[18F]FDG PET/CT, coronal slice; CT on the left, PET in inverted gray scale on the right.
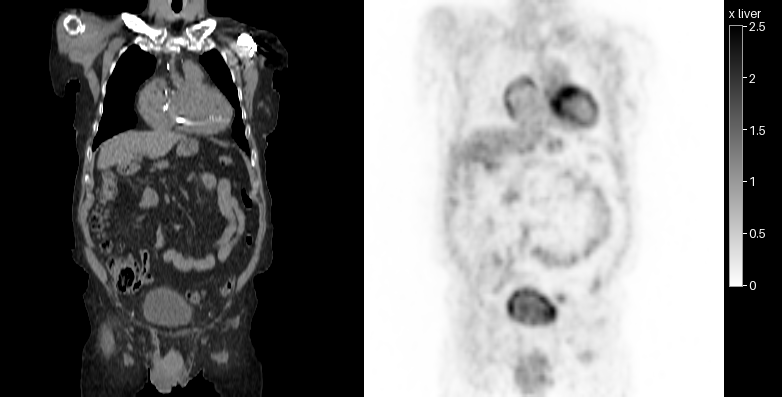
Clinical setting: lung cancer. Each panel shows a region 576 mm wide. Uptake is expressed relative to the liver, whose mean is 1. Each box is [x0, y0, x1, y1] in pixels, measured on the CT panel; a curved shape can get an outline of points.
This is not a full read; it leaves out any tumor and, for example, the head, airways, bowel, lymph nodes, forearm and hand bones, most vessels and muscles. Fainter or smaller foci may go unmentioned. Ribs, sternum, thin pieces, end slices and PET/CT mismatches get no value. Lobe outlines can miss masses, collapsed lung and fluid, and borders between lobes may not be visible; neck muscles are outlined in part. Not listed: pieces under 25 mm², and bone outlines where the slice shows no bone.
The plane lies in the front part of the trunk.
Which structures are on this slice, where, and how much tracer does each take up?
The urinary bladder is at [144, 288, 191, 324], peak uptake 2.4 times the liver's mean. Liver, [97, 128, 183, 168], mean uptake on this slice 0.9 times the whole liver's mean. The right middle lobe is at [93, 84, 138, 149], mean uptake 0.3 times the liver's. Left upper lobe [200, 50, 238, 105] and [233, 109, 249, 152]: mean uptake 0.2 times the liver's. Right upper lobe [108, 47, 155, 90]: mean uptake 0.2 times the liver's. The pancreas is at [149, 159, 168, 171]. Stomach, [176, 138, 198, 155] and [119, 163, 139, 174], mean uptake 0.8 times the liver's. Left thyroid lobe: [178, 9, 187, 18]. Right thyroid lobe: [165, 6, 177, 21]. Myocardium [188, 88, 232, 133]: mean uptake 2.1 times the liver's. Right atrium [139, 78, 170, 127]: mean uptake 0.9 times the liver's. Left ventricle, [202, 97, 226, 127], mean uptake 1.1 times the liver's. The right ventricle is at [167, 69, 205, 133], mean uptake 0.8 times the liver's. Aorta: [172, 66, 174, 77]. Pulmonary artery at [184, 63, 194, 68]. The left clavicle is at [187, 19, 215, 43], mean uptake 0.7 times the liver's. Right clavicle, outline 123,16 134,16 135,19 139,19 143,25 146,25 147,28 153,28 154,31 163,31 164,28 166,34 164,43 160,43 159,46 158,43 153,43 147,33 140,33 139,30 128,27, mean uptake 0.5 times the liver's. Right humerus, [64, 16, 83, 33], mean uptake 0.4 times the liver's. The sternum is at [162, 38, 196, 52]. Right ribs: [135, 38, 139, 46] and [119, 47, 125, 55] and [110, 63, 115, 74] and [102, 84, 105, 96] and [100, 103, 102, 115] and [94, 122, 97, 130] and [88, 147, 90, 158]. Left ribs: [222, 53, 226, 62] and [231, 72, 234, 80] and [238, 88, 241, 99] and [241, 109, 245, 118] and [245, 125, 249, 137] and [252, 150, 255, 162].
Increased uptake in or close to the urinary bladder lies at [146, 303, 148, 312], [176, 297, 181, 302] and [181, 306, 189, 318]; highest among them: peak uptake 2.4 times the liver's mean.